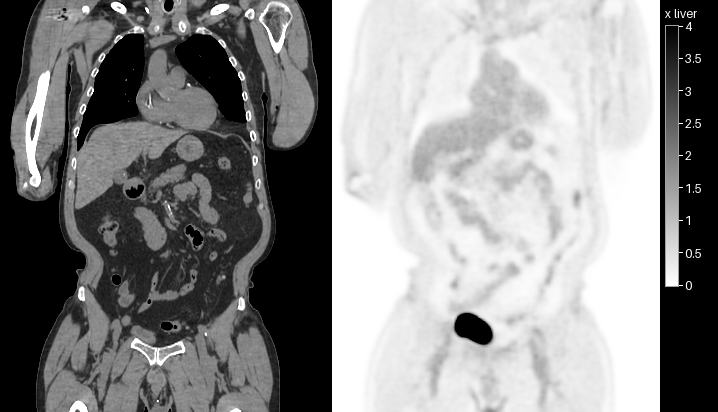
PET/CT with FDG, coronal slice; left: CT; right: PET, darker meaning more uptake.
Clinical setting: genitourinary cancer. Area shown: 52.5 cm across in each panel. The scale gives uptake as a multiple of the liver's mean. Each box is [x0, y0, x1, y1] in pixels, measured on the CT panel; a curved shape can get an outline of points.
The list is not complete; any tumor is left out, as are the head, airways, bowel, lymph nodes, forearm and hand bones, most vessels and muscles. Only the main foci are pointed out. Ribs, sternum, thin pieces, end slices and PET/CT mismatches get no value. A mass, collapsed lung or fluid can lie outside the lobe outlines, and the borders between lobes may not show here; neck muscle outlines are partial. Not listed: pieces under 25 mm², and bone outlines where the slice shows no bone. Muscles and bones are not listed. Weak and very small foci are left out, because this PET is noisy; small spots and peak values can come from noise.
The plane lies in the middle of the trunk.
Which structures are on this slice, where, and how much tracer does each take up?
Structures:
Bladder: [132, 325, 154, 342]; peak above the display maximum of 4 x liver
Gallbladder: [113, 169, 126, 184]; about 0.9 x liver
Liver: [74, 122, 183, 209]; mean uptake on this slice 1.0 times the whole liver's mean
Lower lobe of the right lung: outline 106,119 119,119 117,121 99,122 98,124 92,125 87,130 82,143 78,147 80,128
Middle lobe of the right lung: [81, 84, 138, 127]; about 0.2 x liver
Upper lobe of the left lung: [175, 35, 244, 122]; about 0.2 x liver
Upper lobe of the right lung: [94, 34, 143, 86]; about 0.2 x liver
Pancreas: [150, 164, 184, 188]; about 0.8 x liver
Stomach with its contents: [175, 135, 203, 160]; about 0.8 x liver
Left lobe of the thyroid: [168, 4, 183, 20]
Right lobe of the thyroid: [159, 9, 167, 20]
Heart muscle: outline 186,87 207,88 213,94 217,103 217,115 213,124 209,127 205,129 190,129 182,127 176,121 172,101 178,101 179,89; about 0.7 x liver
Right atrium: [135, 81, 165, 124]; about 0.9 x liver
Left ventricle: [173, 92, 212, 124]; about 0.9 x liver
Right ventricle: [164, 101, 175, 122]; about 1.0 x liver
Aorta: [148, 51, 172, 97]; about 1.0 x liver
Left external iliac or femoral artery: [197, 324, 208, 336]
Right external iliac or femoral artery: [111, 318, 119, 327]
Left external iliac or femoral vein: [196, 333, 207, 361]; about 1.0 x liver
Right external iliac or femoral vein: [112, 325, 120, 351]
Portal or splenic vein: [142, 150, 146, 154]
Pulmonary trunk: [169, 66, 184, 87]; about 1.0 x liver
On PET there is increased uptake at [122, 312, 160, 344], in or next to the bladder (peak above the display maximum of 4 x liver). The bladder's area of uptake on PET is larger than its outline on the CT.